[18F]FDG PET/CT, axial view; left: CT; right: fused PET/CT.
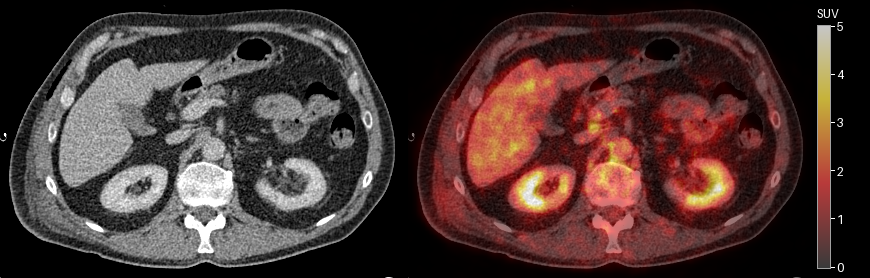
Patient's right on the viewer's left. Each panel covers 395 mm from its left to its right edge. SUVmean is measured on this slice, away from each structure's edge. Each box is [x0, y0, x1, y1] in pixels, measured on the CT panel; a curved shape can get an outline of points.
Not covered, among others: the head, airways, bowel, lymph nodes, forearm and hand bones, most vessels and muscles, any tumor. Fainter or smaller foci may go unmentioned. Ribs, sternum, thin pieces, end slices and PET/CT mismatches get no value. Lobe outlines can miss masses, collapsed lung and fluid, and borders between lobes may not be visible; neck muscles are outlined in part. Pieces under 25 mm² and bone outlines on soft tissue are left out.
The slice passes through the abdomen.
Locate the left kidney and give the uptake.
At [256, 157, 326, 210]; SUVmean about 2.8, above the liver.
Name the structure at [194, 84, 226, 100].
Pancreas, SUVmean about 1.0, below the liver.
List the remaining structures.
Left deep back muscles: [214, 224, 293, 257]; SUVmean about 0.8
Gallbladder: [119, 105, 144, 130]; SUVmean about 1.2, below the liver
Stomach: [183, 37, 275, 92]; SUVmean about 0.3, well below the liver
Right psoas: [168, 193, 176, 212]
Right deep back muscles: [117, 225, 196, 257]; SUVmean about 0.8
Aorta: [202, 137, 226, 160]; SUVmean about 2.2, similar to the liver
Portal and splenic vein: [180, 99, 224, 120]; SUVmean about 1.2, below the liver
Right ribs: [48, 124, 56, 140] and [46, 176, 55, 192] and [86, 222, 102, 230]
Right kidney: [100, 165, 167, 212]; SUVmean about 3.2, above the liver
Vertebrae (parts of two levels): [177, 162, 232, 206] and [185, 213, 193, 227] and [217, 213, 224, 227] and [190, 221, 219, 252]; SUVmean about 2.3
Left adrenal gland: [247, 136, 258, 141]
Left ribs: [362, 111, 372, 126] and [364, 171, 370, 186] and [317, 214, 335, 224]
Liver: [59, 59, 206, 186]; SUVmean about 2.1
Inferior vena cava: [167, 130, 189, 143]
On PET there is increased uptake at [300, 183, 314, 195], in or next to the left kidney (peak over SUV 5, where the scale ends). On PET there is increased uptake at [113, 175, 134, 206], in or next to the right kidney (peak over SUV 5, where the scale ends).